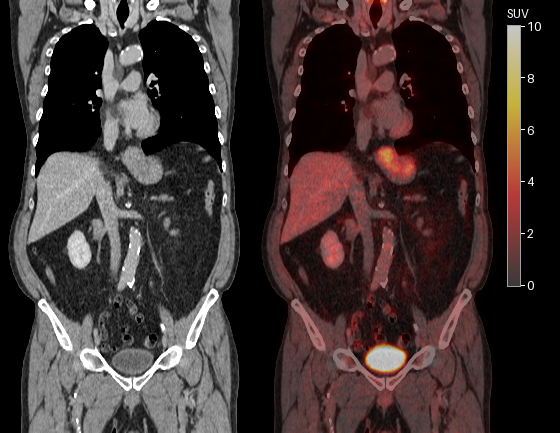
FDG PET/CT, coronal reformat; CT on the left, PET fused with CT on the right.
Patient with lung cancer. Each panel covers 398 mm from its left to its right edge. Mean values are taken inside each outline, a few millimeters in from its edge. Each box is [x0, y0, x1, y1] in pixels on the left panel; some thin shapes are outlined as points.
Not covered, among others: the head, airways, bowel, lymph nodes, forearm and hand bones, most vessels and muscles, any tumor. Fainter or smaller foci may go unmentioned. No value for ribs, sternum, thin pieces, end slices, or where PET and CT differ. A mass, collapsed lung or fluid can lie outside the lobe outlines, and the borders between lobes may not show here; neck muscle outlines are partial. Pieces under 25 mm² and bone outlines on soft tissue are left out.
The plane lies in the middle of the trunk.
| Structure | Location | Uptake |
|---|---|---|
| bladder | [112, 349, 152, 374] | peak above the display maximum of SUV 10 |
| right kidney | [66, 231, 91, 269] | mean SUV 2.4 |
| liver | [28, 152, 98, 241] | mean SUV 2.3 |
| lower lobe of the left lung | [142, 86, 221, 168] | mean SUV 0.3 |
| lower lobe of the right lung | [35, 122, 100, 173] | mean SUV 0.2 |
| middle lobe of the right lung | [40, 94, 101, 125] | mean SUV 0.4 |
| upper lobe of the left lung | [139, 21, 206, 113] | mean SUV 0.3 |
| upper lobe of the right lung | [45, 24, 106, 100] | mean SUV 0.3 |
| pancreas | [161, 195, 172, 200] | - |
| stomach with its contents | [130, 156, 162, 183] | mean SUV 3.1; within 1 cm of its outline or inside it: SUV up to 6.0 here |
| left lobe of the thyroid | [124, 0, 138, 27] | mean SUV 1.6 |
| right lobe of the thyroid | [109, 0, 117, 23] | - |
| heart muscle | [137, 114, 159, 138] | mean SUV 2.1 |
| left atrium | [116, 97, 149, 128] | mean SUV 1.3 |
| right atrium | [104, 112, 119, 136] | mean SUV 1.1 |
| left ventricle | [141, 118, 149, 128] | - |
| aorta | [121, 227, 141, 278] and [120, 49, 141, 65] | mean SUV 1.5 |
| left common iliac artery | [127, 277, 133, 288] | - |
| left iliac artery | [160, 324, 164, 331] | - |
| right common iliac artery | [117, 277, 126, 291] | - |
| right iliac artery | [93, 328, 97, 335] | - |
| left external iliac or femoral vein | [162, 334, 167, 346] | - |
| right external iliac vein | [94, 334, 100, 344] | - |
| IVC | [96, 174, 120, 276] and [104, 133, 117, 149] | mean SUV 1.4 |
| portal or splenic vein | [151, 195, 156, 198] | - |
| pulmonary artery | [114, 71, 140, 91] | mean SUV 1.6 |
| left gluteus medius | [212, 307, 222, 344] | - |
| right gluteus medius | [40, 326, 44, 338] | - |
| left gluteus minimus | [201, 311, 215, 351] | mean SUV 1.0 |
| right gluteus minimus | [43, 313, 56, 350] | mean SUV 1.0 |
| left iliopsoas muscle | outline 203,294 205,295 202,306 187,328 185,336 180,342 170,344 160,307 164,307 168,311 173,321 177,321 198,303 and [181, 362, 200, 385] | mean SUV 1.0 |
| right iliopsoas muscle | [54, 309, 91, 350] and [59, 369, 73, 389] | mean SUV 1.0 |
| left acetabulum and pubis | outline 172,345 178,345 181,349 177,363 169,368 161,368 160,366 155,368 150,378 136,391 132,387 134,379 144,375 154,365 162,352 | mean SUV 1.1 |
| left iliac bone | outline 211,289 215,289 217,297 206,309 194,346 186,348 187,334 203,306 207,292 | mean SUV 1.3 |
| right pelvic bone | outline 94,347 107,366 123,379 129,379 131,387 127,391 121,387 107,370 85,368 79,354 82,349 93,349 | mean SUV 1.3 |
| right iliac bone | outline 40,298 44,298 47,305 56,315 70,339 72,350 65,350 61,346 52,322 45,311 38,305 | mean SUV 1.5 |
| left clavicle | [147, 0, 158, 8] | - |
| right clavicle | [85, 0, 94, 10] | - |
| right ribs | [79, 21, 91, 23] and [62, 28, 70, 33] and [50, 37, 58, 42] and [46, 49, 51, 55] and [45, 66, 49, 74] and [41, 84, 47, 95] and [36, 109, 42, 119] and [33, 133, 37, 145] and [31, 165, 34, 173] and [29, 199, 33, 207] | - |
| left ribs | [157, 17, 169, 21] and [179, 26, 188, 31] and [193, 36, 199, 40] and [200, 47, 205, 51] and [204, 62, 209, 72] and [209, 84, 214, 93] and [214, 107, 219, 117] and [218, 131, 222, 143] and [222, 159, 225, 170] and [223, 193, 225, 205] | - |
There is a focus of increased uptake in the lower neck, near the midline, next to the left lobe of the thyroid (SUV up to 6.2 here), at [126, 0, 133, 5]. Focal uptake in the lower neck, near the midline, next to the right lobe of the thyroid, at [114, 0, 120, 3]: SUV up to 5.2 here.